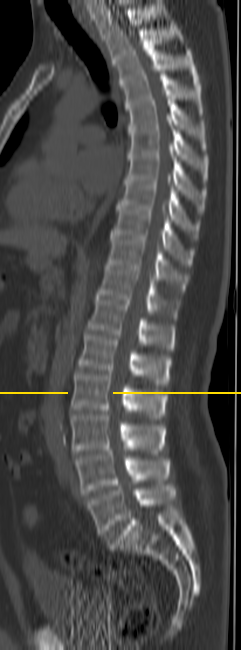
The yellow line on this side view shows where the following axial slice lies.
The line runs through the body of L2.
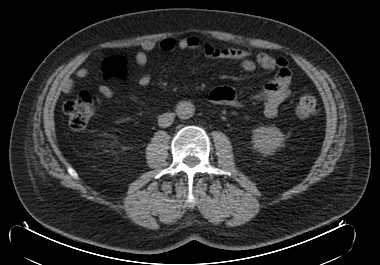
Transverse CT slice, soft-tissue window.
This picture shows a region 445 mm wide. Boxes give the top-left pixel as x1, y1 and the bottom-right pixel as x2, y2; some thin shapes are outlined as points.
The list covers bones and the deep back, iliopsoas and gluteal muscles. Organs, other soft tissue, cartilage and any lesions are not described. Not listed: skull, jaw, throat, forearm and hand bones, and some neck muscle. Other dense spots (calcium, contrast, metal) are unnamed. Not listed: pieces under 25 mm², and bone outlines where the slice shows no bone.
| Structure | Location |
|---|---|
| L2 | outline 186,127 197,127 205,133 209,165 228,173 195,171 192,175 191,199 189,178 184,170 155,177 173,162 172,142 |
| right rib 11 | x1=73 y1=171 x2=76 y2=178 |
| left paraspinal muscles | x1=195 y1=178 x2=255 y2=223 |
| right paraspinal muscles | x1=127 y1=180 x2=185 y2=225 |
| left psoas muscle | x1=212 y1=133 x2=232 y2=166 |
| right psoas muscle | x1=148 y1=133 x2=167 y2=166 |